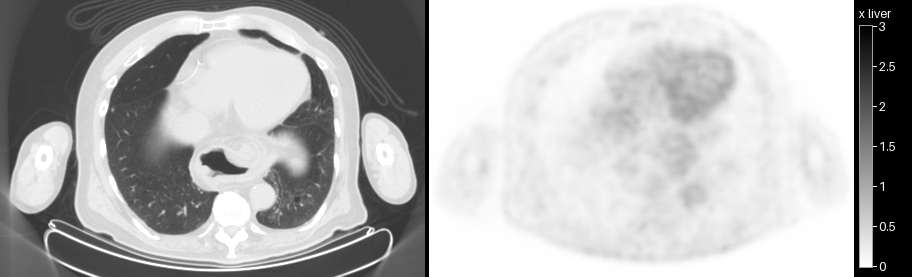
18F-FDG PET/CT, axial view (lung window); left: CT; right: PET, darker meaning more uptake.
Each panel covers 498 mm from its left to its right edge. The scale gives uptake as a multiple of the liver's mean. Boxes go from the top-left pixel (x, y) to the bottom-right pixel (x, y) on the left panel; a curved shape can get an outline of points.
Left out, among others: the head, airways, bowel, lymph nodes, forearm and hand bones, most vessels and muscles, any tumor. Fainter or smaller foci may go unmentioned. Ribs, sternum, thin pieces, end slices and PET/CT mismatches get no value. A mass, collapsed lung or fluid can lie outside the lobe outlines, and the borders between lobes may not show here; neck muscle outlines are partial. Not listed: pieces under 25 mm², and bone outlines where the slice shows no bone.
Thoracic level.
Left lower lobe, (257, 123) to (334, 228), mean uptake 0.2 times the liver's. The right lower lobe is at (104, 88) to (217, 233), mean uptake 0.2 times the liver's. Right middle lobe, outline (200, 33) (208, 33) (208, 36) (189, 51) (170, 84) (144, 98) (108, 110) (113, 88) (122, 74) (136, 61) (168, 38), mean uptake 0.1 times the liver's. Left upper lobe, (282, 54) to (334, 131) and outline (240, 29) (265, 31) (283, 44) (294, 47) (298, 53) (292, 53) (269, 43) (263, 37) (242, 35), mean uptake 0.1 times the liver's. Spleen at (292, 159) to (298, 163). Myocardium outline (272, 53) (284, 54) (299, 61) (306, 71) (306, 85) (297, 103) (281, 119) (267, 128) (251, 130) (235, 118) (230, 99) (251, 66): mean uptake 0.8 times the liver's. The right atrium is at (179, 71) to (223, 115), mean uptake 0.6 times the liver's. Left ventricle, (242, 60) to (299, 120), mean uptake 0.8 times the liver's. Right ventricle (201, 44) to (271, 102): mean uptake 0.7 times the liver's. Aorta, (249, 183) to (275, 208), mean uptake 0.7 times the liver's. The inferior vena cava is at (175, 111) to (208, 141), mean uptake 0.6 times the liver's. Left deep back muscles (237, 237) to (284, 256): mean uptake 0.3 times the liver's. The right deep back muscles are at (186, 242) to (225, 256). Left humerus, (377, 144) to (393, 164), mean uptake 0.1 times the liver's. Right humerus (35, 146) to (52, 169): mean uptake 0.1 times the liver's. The sternum is at (198, 18) to (230, 30). Vertebrae (parts of two levels) at (214, 193) to (248, 224) and (217, 230) to (230, 240) and (232, 230) to (245, 240) and (216, 236) to (246, 256). Right ribs: (125, 51) to (140, 66) and (107, 77) to (116, 87) and (99, 101) to (106, 116) and (100, 140) to (105, 157) and (110, 177) to (122, 201) and (134, 219) to (158, 239) and (199, 223) to (213, 237). The left ribs are at (317, 58) to (327, 69) and (331, 85) to (337, 96) and (335, 120) to (339, 135) and (335, 155) to (338, 174) and (304, 204) to (325, 229) and (250, 223) to (264, 233).